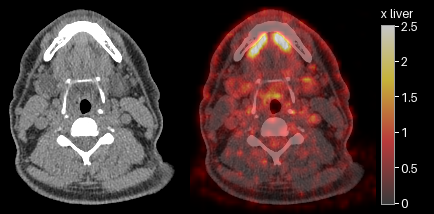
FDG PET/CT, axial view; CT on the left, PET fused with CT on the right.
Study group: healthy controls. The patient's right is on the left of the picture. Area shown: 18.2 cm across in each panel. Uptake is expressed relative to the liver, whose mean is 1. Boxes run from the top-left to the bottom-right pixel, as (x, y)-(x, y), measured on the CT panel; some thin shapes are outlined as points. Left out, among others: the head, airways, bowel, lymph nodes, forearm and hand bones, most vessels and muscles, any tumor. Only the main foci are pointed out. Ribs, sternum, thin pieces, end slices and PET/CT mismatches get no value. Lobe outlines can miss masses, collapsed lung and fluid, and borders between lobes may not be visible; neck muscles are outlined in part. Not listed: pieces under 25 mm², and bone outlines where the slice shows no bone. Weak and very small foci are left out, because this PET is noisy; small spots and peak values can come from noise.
Level of the middle cervical spine.
Left deep back muscles (part): (95, 159)-(106, 172). The cervical vertebrae (parts of two levels) are at (72, 117)-(96, 135) and outline (107, 133) (111, 134) (112, 141) (98, 145) (89, 154) (89, 164) (84, 164) (83, 157) (71, 145) (63, 145) (58, 142) (58, 137) (63, 136) (78, 150) (86, 153), mean uptake 0.4 times the liver's.
A focus of increased uptake lies at the level of the middle of the neck, over 4 cm in front of the spine, near the midline, at (83, 32)-(100, 51); peak over 2.5 x liver, where the scale ends. There is a focus of increased uptake at the level of the middle of the neck, over 4 cm in front of the spine (peak over 2.5 x liver, where the scale ends), at (58, 33)-(77, 57).